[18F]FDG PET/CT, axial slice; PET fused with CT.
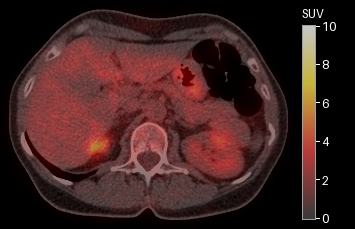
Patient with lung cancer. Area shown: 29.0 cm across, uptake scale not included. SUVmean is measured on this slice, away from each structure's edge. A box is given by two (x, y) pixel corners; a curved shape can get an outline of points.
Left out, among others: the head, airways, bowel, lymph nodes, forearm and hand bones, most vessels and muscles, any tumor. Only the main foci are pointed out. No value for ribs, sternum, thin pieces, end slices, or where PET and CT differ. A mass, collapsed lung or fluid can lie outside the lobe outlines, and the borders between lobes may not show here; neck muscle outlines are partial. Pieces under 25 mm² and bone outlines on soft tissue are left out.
Abdomen.
Outlined structures:
- Left adrenal gland: (180, 120)-(189, 126)
- Right adrenal gland: (115, 110)-(123, 123)
- Left kidney: (181, 132)-(243, 177); SUVmean 2.6
- Right kidney: (98, 138)-(109, 152)
- Liver: (27, 35)-(194, 168); SUVmean 2.0
- Right lower lobe: (39, 157)-(83, 180)
- Pancreas: outline (164, 81) (193, 103) (217, 101) (225, 104) (231, 110) (228, 119) (215, 122) (218, 118) (213, 117) (199, 123) (190, 122) (181, 116) (172, 97) (158, 88) (158, 84); SUVmean 2.0
- Spleen: (215, 118)-(249, 145) and (252, 137)-(262, 148); SUVmean 1.5
- Stomach: (173, 60)-(205, 99); SUVmean 2.9
- Aorta: (144, 100)-(166, 120); SUVmean 1.7
- Inferior vena cava: (118, 98)-(139, 111)
- Portal and splenic vein: (120, 86)-(135, 92)
- Left deep back muscles: (152, 173)-(211, 206); SUVmean 0.7
- Right deep back muscles: (78, 175)-(143, 205); SUVmean 0.7
- Left psoas: (170, 135)-(177, 157)
- Right psoas: (121, 143)-(125, 156)
- Vertebra: outline (144, 123) (154, 123) (165, 130) (166, 162) (186, 172) (155, 172) (147, 183) (142, 172) (113, 171) (112, 167) (122, 166) (132, 157) (130, 138) (133, 130); SUVmean 2.0
- Right ribs: (49, 49)-(58, 57) and (26, 77)-(34, 94) and (21, 132)-(31, 154) and (52, 175)-(71, 183)
- Left ribs: (247, 60)-(257, 69) and (261, 84)-(268, 97) and (269, 123)-(274, 143) and (233, 172)-(249, 182)
On PET there is increased uptake at (88, 139)-(106, 153), in or next to the right kidney (peak SUV 5.7 in this picture).